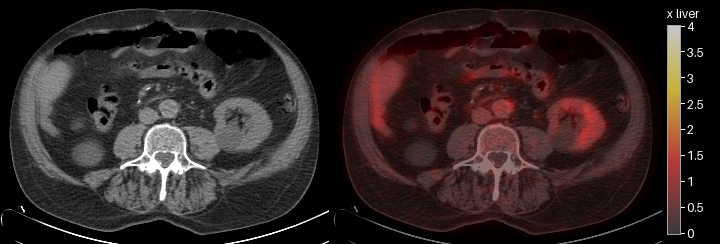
FDG PET/CT, axial slice; left: CT; right: fused PET/CT.
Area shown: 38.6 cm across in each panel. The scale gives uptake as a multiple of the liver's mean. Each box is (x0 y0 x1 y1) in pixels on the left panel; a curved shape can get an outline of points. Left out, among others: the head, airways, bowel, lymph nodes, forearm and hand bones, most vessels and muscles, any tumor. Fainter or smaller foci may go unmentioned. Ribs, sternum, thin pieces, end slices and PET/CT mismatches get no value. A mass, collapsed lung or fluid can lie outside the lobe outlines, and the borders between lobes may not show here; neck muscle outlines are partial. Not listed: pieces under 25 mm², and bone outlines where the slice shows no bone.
Abdominal level.
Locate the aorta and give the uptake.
At (159 99 177 117); about 0.9 x liver.
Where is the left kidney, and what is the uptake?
At (213 98 271 149); about 0.9 x liver.
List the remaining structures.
Right paraspinal muscles: (106 172 157 211); about 0.3 x liver
Right psoas muscle: (114 125 142 158); about 0.4 x liver
Left psoas muscle: (189 128 217 159); about 0.4 x liver
Liver: (41 62 70 110); mean uptake on this slice 0.9 times the whole liver's mean
Vertebrae (parts of two levels): outline 163,124 182,132 186,156 204,168 190,167 180,172 173,166 166,175 165,195 160,199 162,175 156,166 149,170 141,170 136,165 120,167 140,157 148,131 and (172 167 177 171); about 0.5 x liver
IVC: (139 108 158 124); about 0.8 x liver
Left paraspinal muscles: (169 173 216 212); about 0.3 x liver